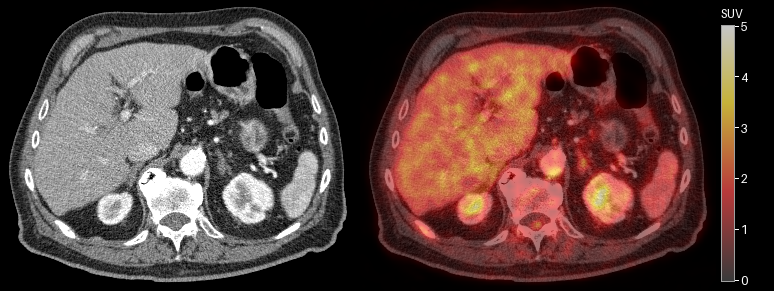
PET/CT with FDG, axial slice; left: CT; right: fused PET/CT.
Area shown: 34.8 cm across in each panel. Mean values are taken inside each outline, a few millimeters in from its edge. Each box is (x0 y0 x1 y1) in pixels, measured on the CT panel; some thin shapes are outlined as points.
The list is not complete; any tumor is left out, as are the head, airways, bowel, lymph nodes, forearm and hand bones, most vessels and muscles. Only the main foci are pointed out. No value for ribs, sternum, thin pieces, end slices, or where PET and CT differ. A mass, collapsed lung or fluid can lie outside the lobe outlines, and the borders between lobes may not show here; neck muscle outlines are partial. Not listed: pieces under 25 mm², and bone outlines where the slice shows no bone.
Abdominal level.
Structures:
Left adrenal gland: (217 151 230 173)
Right adrenal gland: (125 164 142 189)
Left kidney: (223 173 271 223); SUVmean 2.9
Right kidney: (98 193 131 223); SUVmean 3.0
Liver: (34 42 208 215); SUVmean 2.3
Spleen: (280 150 318 218); SUVmean 1.6
Stomach: (183 45 256 106) and (237 118 270 152); SUVmean 0.7
Aorta: (180 151 205 175); SUVmean 2.1
Inferior vena cava: (128 141 159 161); SUVmean 2.1
Portal and splenic vein: (115 81 134 97) and (120 104 131 121) and (259 154 268 166) and (88 127 96 132)
Left deep back muscles: (183 238 259 261); SUVmean 0.9
Right deep back muscles: (106 241 171 261); SUVmean 1.0
Vertebra: (145 171 201 249); SUVmean 1.6
Right ribs: (38 101 47 120) and (32 131 37 147) and (25 170 33 190) and (57 221 74 237) and (128 231 147 244)
Left ribs: (312 96 319 113) and (320 128 327 144) and (320 170 328 192) and (199 215 221 237) and (275 224 298 238)
Increased uptake in or close to the left kidney lies at (235 189 245 204); peak SUV 4.6 in this picture.